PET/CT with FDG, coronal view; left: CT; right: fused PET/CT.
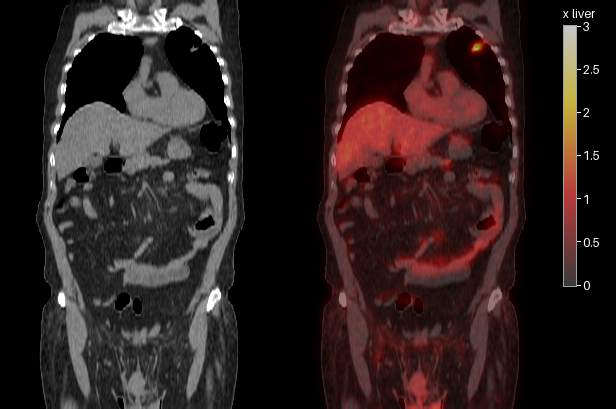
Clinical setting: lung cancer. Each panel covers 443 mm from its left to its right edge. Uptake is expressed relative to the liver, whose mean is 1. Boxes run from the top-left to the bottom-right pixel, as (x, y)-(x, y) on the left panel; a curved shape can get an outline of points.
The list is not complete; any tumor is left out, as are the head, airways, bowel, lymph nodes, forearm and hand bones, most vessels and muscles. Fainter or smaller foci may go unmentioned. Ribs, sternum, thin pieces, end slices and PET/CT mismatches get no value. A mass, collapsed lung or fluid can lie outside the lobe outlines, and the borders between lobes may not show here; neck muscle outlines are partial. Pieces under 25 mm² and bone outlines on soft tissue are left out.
The plane lies in the front part of the trunk.
[{"structure": "gallbladder", "location": "(84, 156)-(101, 168)", "uptake": "mean uptake 0.5 times the liver's"}, {"structure": "liver", "location": "(55, 103)-(168, 180)", "uptake": "mean uptake on this slice 1.0 times the whole liver's mean"}, {"structure": "right lower lobe", "location": "outline (65, 106) (77, 106) (77, 108) (75, 108) (74, 109) (74, 111) (72, 111) (71, 112) (71, 115) (68, 115) (67, 116) (66, 121) (64, 121) (63, 122) (63, 124) (61, 125) (61, 133) (59, 133) (58, 134) (58, 136) (58, 131) (59, 130) (59, 128) (61, 127) (61, 125) (62, 124) (62, 116) (64, 115)"}, {"structure": "right middle lobe", "location": "(65, 78)-(127, 111)", "uptake": "mean uptake 0.3 times the liver's"}, {"structure": "left upper lobe", "location": "outline (178, 28) (188, 28) (189, 31) (196, 34) (196, 36) (192, 37) (192, 40) (189, 36) (186, 41) (189, 46) (186, 47) (184, 52) (189, 59) (191, 56) (198, 56) (199, 53) (208, 53) (209, 50) (213, 53) (223, 84) (222, 99) (226, 106) (226, 118) (230, 125) (230, 130) (221, 118) (216, 118) (205, 97) (198, 90) (195, 90) (195, 87) (191, 86) (184, 77) (181, 77) (172, 65) (171, 59) (166, 52) (166, 41) (168, 34) (171, 31) (177, 31)", "uptake": "mean uptake 0.1 times the liver's"}, {"structure": "right upper lobe", "location": "(67, 34)-(141, 80)", "uptake": "mean uptake 0.2 times the liver's"}, {"structure": "pancreas", "location": "(128, 156)-(168, 174)", "uptake": "mean uptake 0.3 times the liver's"}, {"structure": "stomach", "location": "(167, 134)-(190, 158) and (125, 153)-(149, 168)", "uptake": "mean uptake 0.3 times the liver's"}, {"structure": "myocardium", "location": "(168, 87)-(206, 127)", "uptake": "mean uptake 0.6 times the liver's"}, {"structure": "right atrium", "location": "(122, 78)-(147, 118)", "uptake": "mean uptake 0.7 times the liver's"}, {"structure": "left ventricle", "location": "(178, 94)-(201, 121)", "uptake": "mean uptake 0.7 times the liver's"}, {"structure": "right ventricle", "location": "(146, 78)-(179, 127)", "uptake": "mean uptake 0.7 times the liver's"}, {"structure": "aorta", "location": "(139, 56)-(150, 86)"}, {"structure": "portal and splenic vein", "location": "(112, 140)-(118, 146)"}, {"structure": "pulmonary artery", "location": "(157, 72)-(170, 77)"}, {"structure": "left iliopsoas", "location": "(190, 300)-(206, 349)", "uptake": "mean uptake 0.2 times the liver's"}, {"structure": "right iliopsoas", "location": "(70, 309)-(85, 349)"}, {"structure": "left ilium", "location": "(207, 290)-(220, 311)", "uptake": "mean uptake 0.3 times the liver's"}, {"structure": "right ilium", "location": "(58, 293)-(64, 305)"}, {"structure": "left clavicle", "location": "(155, 9)-(165, 21)"}, {"structure": "right clavicle", "location": "(120, 9)-(132, 21)"}, {"structure": "sternum", "location": "(125, 16)-(161, 33)"}, {"structure": "right ribs", "location": "(108, 25)-(113, 30) and (89, 34)-(94, 40) and (74, 50)-(80, 55) and (65, 62)-(70, 71) and (61, 84)-(65, 93) and (61, 103)-(64, 115) and (54, 125)-(59, 133) and (51, 153)-(53, 164)"}, {"structure": "left ribs", "location": "(174, 19)-(181, 27) and (195, 31)-(201, 36) and (210, 47)-(216, 52) and (217, 59)-(223, 65) and (222, 75)-(227, 83) and (224, 97)-(229, 105) and (229, 119)-(233, 127) and (232, 147)-(235, 155)"}]
There is a focus of increased uptake in the left lung field, in or next to the left upper lobe (peak uptake 2.6 times the liver's mean), at (191, 44)-(201, 49).